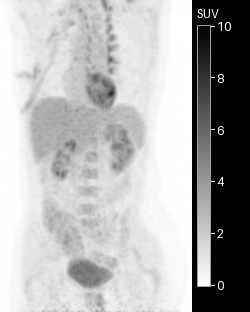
MIP of an FDG PET scan, left anterior oblique view, rotated 25°, shoulders to thighs, in inverted gray scale.
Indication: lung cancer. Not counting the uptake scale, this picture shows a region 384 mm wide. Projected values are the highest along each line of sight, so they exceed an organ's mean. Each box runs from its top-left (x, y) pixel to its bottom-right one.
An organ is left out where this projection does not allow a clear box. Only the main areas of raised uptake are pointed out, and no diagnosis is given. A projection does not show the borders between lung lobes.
Heart, (60, 61) to (118, 111), peak SUV 8.2 in this picture. Liver (27, 96) to (119, 164): projected value about SUV 3.0. Spleen, (107, 103) to (147, 154), projected value about SUV 2.3. Left kidney, (100, 121) to (138, 180), peak SUV 5.1 in this picture. The right kidney is at (46, 131) to (80, 185), peak SUV 5.8 in this picture. Urinary bladder (66, 258) to (113, 289): peak SUV 5.8 in this picture.
A focus of increased uptake lies in the chest, left of the midline, at (106, 54) to (115, 64); peak SUV 6.1 in this picture. Focal uptake in the lower neck, left of the midline, at (100, 0) to (108, 10): peak SUV 4.8 in this picture. There is a focus of increased uptake in the chest, left of the midline (peak SUV 4.8 in this picture), at (106, 44) to (113, 51).